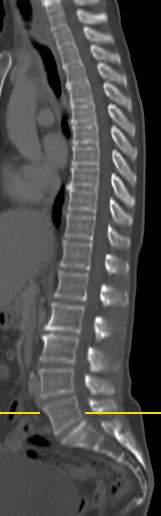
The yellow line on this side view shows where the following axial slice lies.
Level: L5.
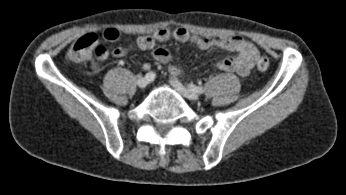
CT, axial slice, soft-tissue window.
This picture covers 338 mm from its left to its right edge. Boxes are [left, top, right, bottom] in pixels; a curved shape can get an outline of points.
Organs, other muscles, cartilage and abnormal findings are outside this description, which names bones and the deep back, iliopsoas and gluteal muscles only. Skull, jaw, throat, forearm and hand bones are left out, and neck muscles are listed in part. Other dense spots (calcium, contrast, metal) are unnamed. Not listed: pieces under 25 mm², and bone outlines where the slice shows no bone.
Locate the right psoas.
At [102, 69, 135, 100].
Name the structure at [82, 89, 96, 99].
Right iliacus.
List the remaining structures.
Left psoas: [203, 74, 239, 103]
Left deep back muscles: [169, 147, 199, 171]
Sacrum: [196, 117, 213, 133]
Right ilium: outline 40,54 48,54 59,73 86,97 116,110 116,126 122,141 118,157 106,148 102,126 91,110 64,86 37,73 36,58
Left ilium: outline 286,47 298,50 301,55 292,76 278,93 235,124 225,138 221,159 205,168 203,155 219,122 217,115 244,109 262,97 279,74
L5 vertebra: [131, 87, 195, 122] and [160, 129, 184, 153] and [140, 127, 158, 142]
Right deep back muscles: [125, 138, 158, 168]
Left gluteus medius: outline 300,74 304,75 305,85 298,105 272,128 238,150 226,150 237,127 249,115 282,94
Left iliacus: outline 276,72 272,85 262,96 241,108 229,109 253,90 261,87
Right gluteus medius: outline 45,81 62,87 90,112 101,127 101,140 57,102 46,89